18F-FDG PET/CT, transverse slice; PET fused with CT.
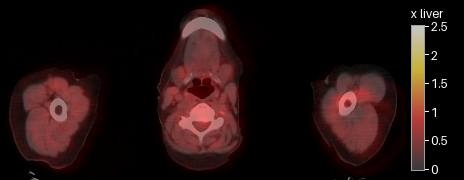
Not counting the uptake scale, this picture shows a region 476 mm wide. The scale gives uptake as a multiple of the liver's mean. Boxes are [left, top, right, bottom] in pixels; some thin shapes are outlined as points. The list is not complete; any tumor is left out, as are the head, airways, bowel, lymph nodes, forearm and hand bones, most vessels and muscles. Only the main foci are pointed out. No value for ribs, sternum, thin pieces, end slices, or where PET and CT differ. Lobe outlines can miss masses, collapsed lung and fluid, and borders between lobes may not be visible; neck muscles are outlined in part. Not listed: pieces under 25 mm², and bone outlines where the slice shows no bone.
Level of the middle cervical spine.
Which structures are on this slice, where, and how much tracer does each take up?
[{"structure": "left humerus", "location": "[339, 91, 356, 114]", "uptake": "mean uptake 0.7 times the liver's"}, {"structure": "right humerus", "location": "[50, 98, 65, 120]", "uptake": "mean uptake 0.3 times the liver's"}, {"structure": "cervical vertebrae (parts of two levels)", "location": "[194, 103, 213, 116] and outline 192,110 200,117 213,114 215,121 222,119 222,123 207,131 200,142 196,133 179,124 181,116 188,118"}]